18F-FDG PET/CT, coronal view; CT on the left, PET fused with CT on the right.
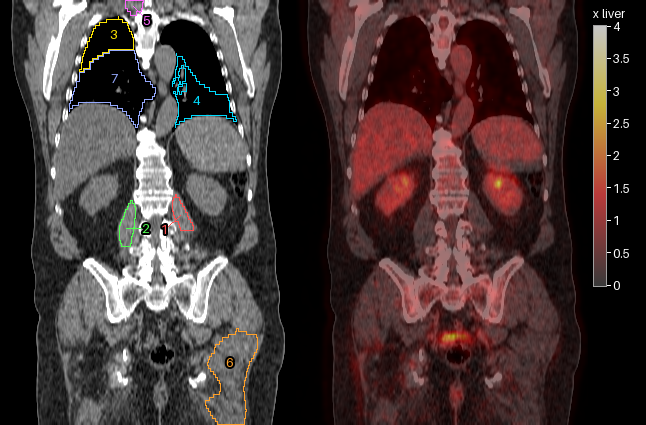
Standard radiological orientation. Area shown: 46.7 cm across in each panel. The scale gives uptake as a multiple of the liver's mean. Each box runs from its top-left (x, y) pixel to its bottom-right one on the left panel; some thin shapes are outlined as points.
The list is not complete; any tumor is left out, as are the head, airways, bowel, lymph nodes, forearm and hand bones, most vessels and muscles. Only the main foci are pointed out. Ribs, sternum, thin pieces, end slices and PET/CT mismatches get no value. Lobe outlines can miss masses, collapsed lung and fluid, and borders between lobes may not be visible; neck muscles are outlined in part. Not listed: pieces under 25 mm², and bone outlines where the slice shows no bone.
The plane lies in the back part of the trunk.
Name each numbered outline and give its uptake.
1: left psoas muscle, about 0.3 x liver
2: right psoas muscle, about 0.3 x liver
3: upper lobe of the right lung, about 0.3 x liver
4: lower lobe of the left lung, about 0.4 x liver
5: right paraspinal muscles, about 0.5 x liver
6: left gluteus maximus, about 0.3 x liver
7: lower lobe of the right lung, about 0.4 x liver
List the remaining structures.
Left kidney: (186, 175) to (226, 215); about 1.3 x liver
Right kidney: (79, 175) to (117, 215); about 1.3 x liver
Liver: (54, 103) to (135, 199); here 1.0 times the whole liver's mean
Upper lobe of the left lung: (161, 22) to (226, 93); about 0.3 x liver
Spleen: (175, 116) to (245, 171); about 0.8 x liver
Aorta: (156, 94) to (177, 136) and (155, 44) to (175, 83); about 0.8 x liver
Left paraspinal muscles: (153, 0) to (171, 15); about 0.5 x liver
Right gluteus maximus: (76, 400) to (100, 424); about 0.3 x liver
Left gluteus medius: (211, 269) to (258, 333); about 0.3 x liver
Right gluteus medius: (58, 269) to (101, 343); about 0.3 x liver
Left iliac bone: outline (218, 256) (221, 256) (222, 259) (227, 259) (226, 265) (212, 278) (207, 294) (204, 321) (193, 321) (192, 318) (189, 318) (189, 312) (197, 286) (197, 275) (207, 266) (210, 266) (213, 259) (217, 259); about 0.8 x liver
Left ischium: (189, 372) to (204, 386)
Right iliac bone: outline (85, 259) (94, 259) (97, 265) (105, 269) (108, 275) (113, 275) (116, 278) (117, 296) (124, 309) (124, 318) (121, 318) (120, 321) (109, 321) (103, 287) (92, 272) (88, 268) (84, 268) (83, 262); about 0.7 x liver
Right ischium: (114, 372) to (127, 383)
Right pelvic bone: (123, 350) to (127, 361)
Sacrum: (117, 275) to (195, 318); about 0.7 x liver
Left scapula: outline (214, 6) (232, 6) (232, 24) (235, 28) (237, 43) (246, 68) (250, 69) (251, 72) (254, 87) (252, 96) (247, 93) (247, 81) (244, 77) (232, 25) (222, 15) (216, 15) (216, 12) (213, 11); about 0.5 x liver
Right scapula: outline (55, 0) (72, 0) (73, 3) (80, 3) (81, 0) (85, 0) (85, 5) (81, 11) (77, 12) (77, 15) (72, 15) (67, 24) (64, 25) (52, 72) (50, 93) (48, 99) (46, 99) (43, 93) (43, 72) (48, 44) (52, 34) (55, 37) (58, 33) (59, 27) (60, 6) (54, 5); about 0.6 x liver
Vertebrae (parts of 12 levels): (145, 0) to (150, 5) and (136, 9) to (157, 18) and (135, 19) to (160, 36) and (137, 37) to (155, 52) and (139, 50) to (151, 65) and (141, 137) to (158, 152) and (138, 150) to (168, 171) and (137, 172) to (170, 193) and (139, 197) to (171, 218) and (160, 219) to (175, 249) and (139, 222) to (149, 233) and (130, 237) to (154, 265) and (158, 237) to (177, 268) and (185, 244) to (188, 249) and (123, 256) to (152, 274) and outline (169, 256) (173, 256) (174, 265) (176, 266) (178, 271) (176, 271) (175, 268) (171, 268) (167, 277) (167, 275) (164, 274) (163, 271) (161, 271) (161, 266) (163, 269) (167, 268) (167, 266) (169, 265); about 0.8 x liver
Right ribs: (88, 16) to (100, 27) and (126, 16) to (134, 24) and (134, 31) to (135, 40) and (81, 37) to (86, 46) and (76, 56) to (80, 65) and (72, 72) to (76, 83) and (66, 87) to (71, 99) and (62, 109) to (66, 121) and (55, 134) to (58, 146) and (51, 169) to (54, 177) and (55, 206) to (60, 211)
Left ribs: (163, 12) to (203, 24) and (211, 34) to (216, 43) and (217, 50) to (222, 58) and (222, 69) to (226, 77) and (226, 81) to (231, 93) and (230, 100) to (235, 111) and (238, 125) to (243, 136) and (247, 156) to (250, 165) and (249, 191) to (251, 199)
On PET there is increased uptake at (199, 178) to (205, 186), in or next to the left kidney (up to 3.1 x liver).
There is increased uptake at (147, 334) to (168, 340) (up to 3.0 x liver).